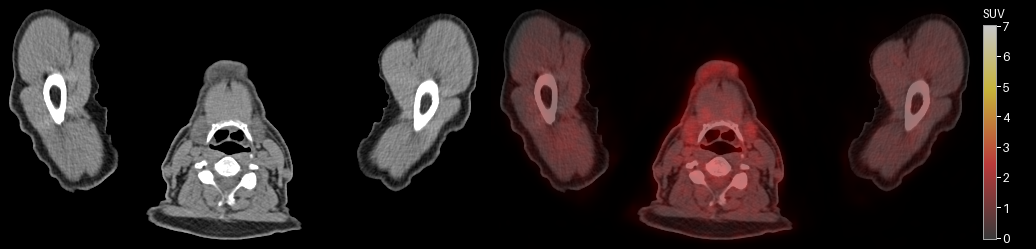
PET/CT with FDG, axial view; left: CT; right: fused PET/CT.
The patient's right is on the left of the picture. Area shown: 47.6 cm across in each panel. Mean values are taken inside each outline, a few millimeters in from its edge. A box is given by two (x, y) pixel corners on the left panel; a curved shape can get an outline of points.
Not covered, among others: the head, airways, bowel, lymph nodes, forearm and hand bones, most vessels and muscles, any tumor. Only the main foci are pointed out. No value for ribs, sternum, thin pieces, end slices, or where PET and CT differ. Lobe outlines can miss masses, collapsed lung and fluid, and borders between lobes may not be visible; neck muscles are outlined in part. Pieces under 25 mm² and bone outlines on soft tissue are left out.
The slice passes through the middle of the neck.
Left humerus, (413, 79)-(438, 131), SUVmean about 0.9. The right humerus is at (44, 71)-(65, 124), SUVmean about 0.9. The cervical vertebrae (parts of two levels) are at (214, 157)-(240, 175) and (194, 161)-(206, 167) and (250, 164)-(257, 169) and (199, 173)-(213, 184) and (242, 173)-(255, 180) and (236, 179)-(255, 187) and (225, 191)-(233, 204), SUVmean about 1.7.